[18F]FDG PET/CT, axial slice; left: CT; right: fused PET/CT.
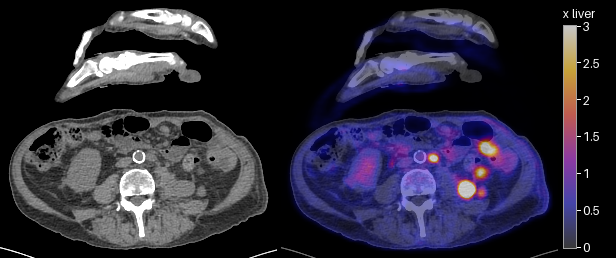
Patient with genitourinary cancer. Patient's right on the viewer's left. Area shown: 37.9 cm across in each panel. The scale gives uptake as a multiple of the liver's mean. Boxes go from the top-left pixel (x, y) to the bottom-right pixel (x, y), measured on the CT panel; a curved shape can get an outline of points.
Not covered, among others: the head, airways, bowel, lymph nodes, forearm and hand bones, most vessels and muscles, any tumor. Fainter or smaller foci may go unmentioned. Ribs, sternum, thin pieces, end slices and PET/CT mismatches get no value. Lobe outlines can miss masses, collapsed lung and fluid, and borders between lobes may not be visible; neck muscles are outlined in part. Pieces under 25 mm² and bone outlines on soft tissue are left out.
The slice passes through the abdomen.
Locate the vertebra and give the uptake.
At (120, 169) to (154, 194) and outline (123, 200) (135, 206) (139, 206) (146, 201) (150, 202) (150, 208) (142, 212) (142, 236) (139, 235) (135, 213) (132, 210) (125, 209); mean uptake 0.7 times the liver's.
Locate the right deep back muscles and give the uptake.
At (92, 212) to (137, 243); mean uptake 0.3 times the liver's.
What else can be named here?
Left deep back muscles: (146, 206) to (190, 242); mean uptake 0.4 times the liver's
Right psoas: (93, 175) to (116, 202); mean uptake 0.3 times the liver's
Aorta: (132, 150) to (144, 163); mean uptake 0.8 times the liver's
Inferior vena cava: (116, 157) to (131, 167); mean uptake 0.8 times the liver's
Left psoas: (157, 168) to (185, 196); mean uptake 0.5 times the liver's away from the focus
Right kidney: (65, 148) to (101, 191)
There is a focus of increased uptake at the edge of the left psoas (peak over 3 x liver, where the scale ends), at (177, 180) to (194, 198).
There is also increased uptake at (198, 141) to (216, 155), (195, 168) to (204, 177) and (148, 154) to (156, 161) (highest among them: peak over 3 x liver, where the scale ends), outside the named organs.